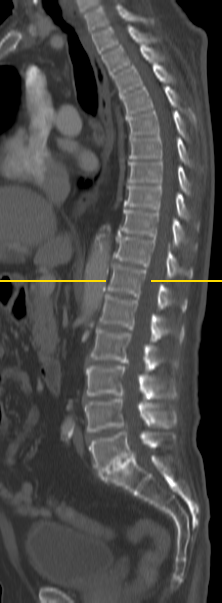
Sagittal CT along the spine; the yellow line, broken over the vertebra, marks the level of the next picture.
Level: T12.
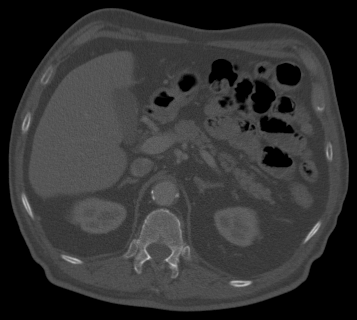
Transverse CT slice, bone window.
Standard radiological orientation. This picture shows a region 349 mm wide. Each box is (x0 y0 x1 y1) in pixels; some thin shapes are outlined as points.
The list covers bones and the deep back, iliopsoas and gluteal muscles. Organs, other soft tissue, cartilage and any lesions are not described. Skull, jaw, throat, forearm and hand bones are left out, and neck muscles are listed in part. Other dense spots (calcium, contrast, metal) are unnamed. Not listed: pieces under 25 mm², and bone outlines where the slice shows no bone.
The T12 vertebra is at (135 210 183 278). Left rib 8 at (317 103 323 110). Left rib 9 at (326 142 331 161). Left rib 10: (303 222 320 243). The left rib 11 is at (230 280 249 286). Left rib 12: (184 246 189 258). Right rib 8: (41 67 52 84). Right rib 9 at (21 114 29 133). Right rib 10 at (23 194 32 218). Right rib 11 at (63 256 82 263). Right rib 12: (124 241 136 256). Left paraspinal muscles at (163 270 225 296). Right paraspinal muscles: (86 262 149 289).